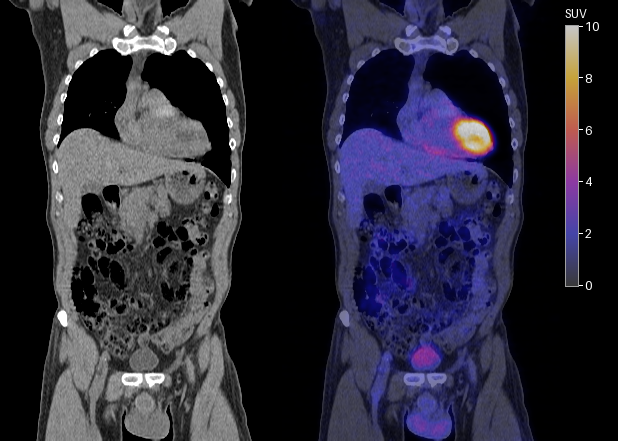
PET/CT with FDG, coronal view; left: CT; right: fused PET/CT.
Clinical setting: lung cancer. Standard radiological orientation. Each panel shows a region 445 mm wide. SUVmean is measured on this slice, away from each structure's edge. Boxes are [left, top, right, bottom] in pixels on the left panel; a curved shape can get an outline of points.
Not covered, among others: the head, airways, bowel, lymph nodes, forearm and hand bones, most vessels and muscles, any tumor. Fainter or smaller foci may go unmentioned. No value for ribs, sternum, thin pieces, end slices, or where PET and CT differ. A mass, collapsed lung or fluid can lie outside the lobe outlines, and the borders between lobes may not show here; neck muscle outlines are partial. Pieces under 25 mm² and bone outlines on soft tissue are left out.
The plane lies in the front part of the trunk.
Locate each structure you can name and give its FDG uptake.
Structures:
- Urinary bladder: [130, 347, 157, 371]; peak SUV 4.5 in this picture
- Gallbladder: [81, 180, 102, 194]; SUVmean 1.2
- Liver: outline 82,128 94,129 111,143 121,144 130,150 142,152 143,154 153,154 167,160 194,163 198,165 198,168 181,166 165,174 155,175 145,181 131,183 130,185 122,185 121,183 101,185 91,179 84,181 80,190 81,209 77,224 74,228 67,228 62,217 64,197 58,172 57,150 59,144 68,133; SUVmean 2.1
- Left lower lobe: [203, 156, 229, 185]; SUVmean 0.2
- Right middle lobe: [60, 90, 124, 140]; SUVmean 0.6
- Left upper lobe: [143, 51, 229, 162]; SUVmean 0.2
- Right upper lobe: [67, 51, 130, 95]; SUVmean 0.4
- Pancreas: [119, 184, 169, 228]; SUVmean 1.4
- Stomach: [164, 167, 204, 204]; SUVmean 1.1
- Myocardium: [168, 116, 212, 153]; SUVmean 6.3
- Right atrium: [113, 99, 145, 143]; SUVmean 2.0
- Left ventricle: [178, 122, 207, 149]; SUVmean 9.8
- Right ventricle: [134, 96, 188, 155]; SUVmean 2.5
- Aorta: [127, 83, 135, 93]
- Left external iliac or femoral artery: [185, 357, 194, 382]
- Right external iliac or femoral artery: [100, 351, 107, 363]
- Right femoral artery: [91, 379, 96, 391]
- Right external iliac or femoral vein: [97, 360, 107, 386]
- Pulmonary artery: [144, 86, 163, 97]
- Left iliopsoas: [199, 336, 218, 371]
- Right iliopsoas: [68, 325, 99, 389]; SUVmean 0.6
- Left pubic bone near the pubic tubercle: [145, 373, 163, 386]; SUVmean 1.4
- Right pubic bone: [122, 373, 141, 386]; SUVmean 1.6
- Right ilium: [57, 310, 66, 326]
- Left clavicle: [158, 26, 168, 37]
- Right clavicle: [123, 26, 132, 37]
- Sternum: [128, 34, 163, 52]
- Right ribs: [112, 38, 118, 50] and [89, 49, 96, 55] and [75, 60, 81, 68] and [65, 75, 70, 83] and [61, 94, 65, 102] and [57, 114, 62, 125] and [54, 135, 58, 143] and [53, 160, 56, 172] and [56, 191, 61, 198]
- Left ribs: [174, 41, 175, 50] and [188, 51, 195, 57] and [206, 64, 212, 70] and [218, 79, 222, 87] and [223, 96, 226, 104] and [227, 118, 231, 127] and [230, 139, 234, 149] and [232, 169, 234, 179] and [227, 193, 231, 202]
Increased uptake in or close to the urinary bladder lies at [133, 349, 141, 359], [139, 357, 144, 361] and [145, 353, 151, 356]; highest among them: peak SUV 4.4 in this picture.